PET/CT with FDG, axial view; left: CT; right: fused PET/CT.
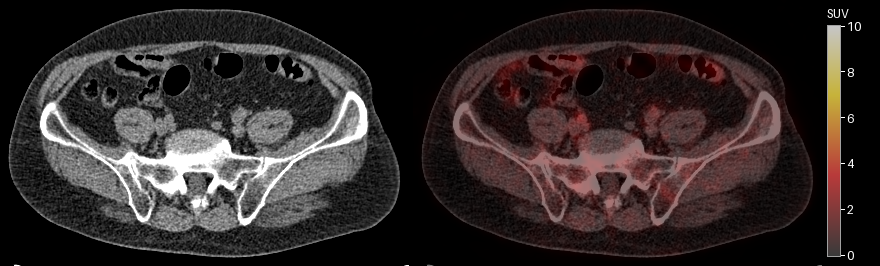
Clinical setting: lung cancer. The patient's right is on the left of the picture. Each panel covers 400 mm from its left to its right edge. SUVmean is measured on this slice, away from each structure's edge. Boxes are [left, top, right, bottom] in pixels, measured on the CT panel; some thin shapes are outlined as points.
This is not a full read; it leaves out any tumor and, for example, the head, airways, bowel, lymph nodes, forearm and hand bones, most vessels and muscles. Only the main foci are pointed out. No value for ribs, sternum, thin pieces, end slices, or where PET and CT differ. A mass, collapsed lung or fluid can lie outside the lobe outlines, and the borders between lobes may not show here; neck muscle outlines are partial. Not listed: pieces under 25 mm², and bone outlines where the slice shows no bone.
The slice passes through the pelvis.
Outlined structures:
- Left iliac artery: [234, 107, 247, 120]
- Right iliac artery: [165, 113, 173, 122]
- Left iliac vein: [232, 123, 245, 136]
- Right iliac vein: [154, 120, 168, 136]
- Left deep back muscles: [203, 197, 233, 229]; SUVmean 0.8
- Right deep back muscles: [154, 198, 191, 229]; SUVmean 0.8
- Left gluteus maximus: [263, 197, 324, 225]; SUVmean 0.6
- Right gluteus maximus: [98, 204, 128, 220]; SUVmean 0.4
- Left gluteus medius: [272, 140, 364, 199]; SUVmean 0.8
- Right gluteus medius: [41, 141, 125, 200]; SUVmean 0.7
- Left psoas: [246, 110, 290, 143]; SUVmean 0.7
- Left iliacus: outline 335,104 339,107 337,117 324,137 287,154 272,152 303,130 325,121; SUVmean 0.8
- Right psoas: [117, 109, 151, 142]; SUVmean 0.8
- Right iliacus: [89, 140, 125, 156]
- Left ilium: outline 348,90 353,90 364,103 367,112 364,134 359,139 320,148 295,160 268,190 264,205 253,219 245,225 240,223 238,198 245,184 263,168 265,158 290,157 324,138 334,126; SUVmean 1.0
- Right ilium: outline 49,101 56,101 65,126 98,152 114,160 128,153 128,163 136,179 153,201 150,217 145,222 137,219 129,205 128,190 107,163 77,146 64,145 44,136 40,126 41,112; SUVmean 0.9
- Sacrum: [128, 138, 262, 194] and [191, 197, 207, 209]; SUVmean 1.2